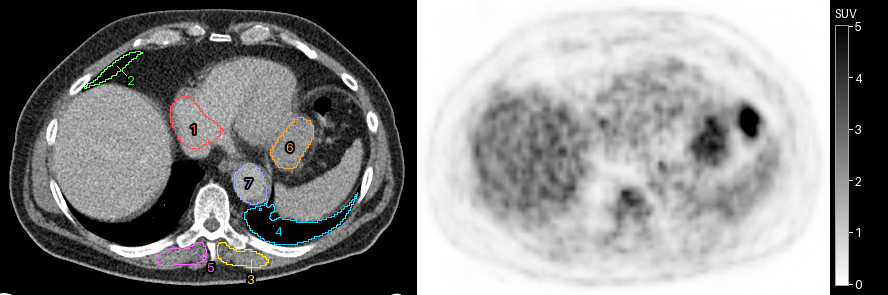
18F-FDG PET/CT, axial slice; CT on the left, PET in inverted gray scale on the right.
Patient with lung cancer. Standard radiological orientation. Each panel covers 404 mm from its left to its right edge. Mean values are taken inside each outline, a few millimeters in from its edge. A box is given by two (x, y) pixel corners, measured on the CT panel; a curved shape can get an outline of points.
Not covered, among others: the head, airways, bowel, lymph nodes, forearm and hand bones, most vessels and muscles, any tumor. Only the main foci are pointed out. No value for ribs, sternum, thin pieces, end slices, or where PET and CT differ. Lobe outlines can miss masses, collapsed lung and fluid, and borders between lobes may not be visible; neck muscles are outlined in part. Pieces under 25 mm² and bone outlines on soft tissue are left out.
Lower chest and upper abdomen.
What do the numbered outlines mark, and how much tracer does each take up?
1: right atrium, SUVmean 1.9, below the liver
2: right middle lobe
3: left deep back muscles, SUVmean 0.9
4: left lower lobe, SUVmean 1.0, below the liver
5: right deep back muscles, SUVmean 0.9
6: stomach, SUVmean 3.8, above the liver
7: aorta, SUVmean 1.7, below the liver
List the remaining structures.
Liver: (53, 85)-(171, 219); SUVmean 2.5
Right lower lobe: outline (181, 162) (193, 163) (202, 171) (202, 176) (194, 185) (176, 224) (154, 241) (139, 245) (110, 241) (89, 230) (73, 215) (70, 208) (86, 219) (106, 222) (109, 228) (117, 222) (122, 227) (130, 224) (144, 213) (151, 212) (155, 203) (162, 202) (173, 165); SUVmean 0.9, well below the liver
Spleen: (275, 140)-(362, 219); SUVmean 2.0, below the liver
Myocardium: (226, 63)-(299, 145); SUVmean 1.7, below the liver
Left ventricle: (246, 72)-(290, 131); SUVmean 1.6, below the liver
Right ventricle: (190, 55)-(273, 125); SUVmean 1.6, below the liver
Inferior vena cava: (181, 143)-(209, 158)
Sternum: (210, 34)-(229, 40)
Vertebrae (parts of two levels): (178, 185)-(245, 248) and (207, 242)-(214, 255); SUVmean 2.7
Right ribs: (70, 76)-(88, 95) and (47, 120)-(56, 144) and (52, 182)-(74, 222) and (112, 237)-(173, 256)
Left ribs: (343, 74)-(357, 90) and (367, 112)-(376, 131) and (358, 168)-(371, 202) and outline (249, 234) (261, 242) (281, 248) (310, 247) (299, 255) (277, 255) (250, 244) (242, 235) (248, 237)
Focal uptake in the lower chest or upper abdomen, left of the midline, at (323, 107)-(341, 136): peak above SUV 5, the top of the scale.